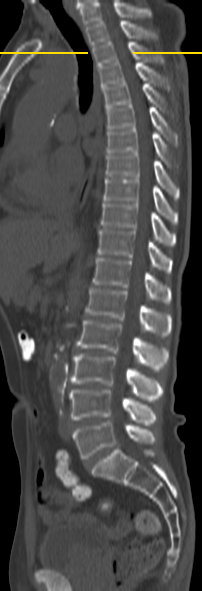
Sagittal CT along the spine; the yellow line, broken over the vertebra, marks the level of the next picture.
The line crosses the T3 vertebral body.
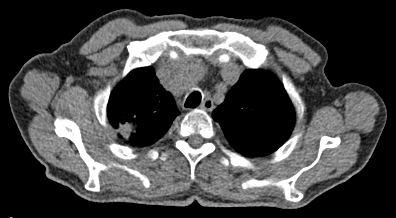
CT, axial slice, soft-tissue window.
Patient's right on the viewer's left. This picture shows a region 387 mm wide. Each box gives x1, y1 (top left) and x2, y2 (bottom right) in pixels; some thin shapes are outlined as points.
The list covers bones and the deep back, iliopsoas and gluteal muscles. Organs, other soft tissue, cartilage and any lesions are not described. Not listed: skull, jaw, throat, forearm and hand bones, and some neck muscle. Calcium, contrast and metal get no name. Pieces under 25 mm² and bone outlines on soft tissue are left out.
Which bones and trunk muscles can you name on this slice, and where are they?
[{"structure": "T3", "location": "x1=181 y1=109 x2=212 y2=137 and outline 178,141 185,141 192,149 202,148 203,145 214,146 214,150 195,163 192,176 190,161 176,147"}, {"structure": "part of T4", "location": "x1=221 y1=157 x2=226 y2=164"}, {"structure": "left rib 1", "location": "x1=226 y1=32 x2=266 y2=68"}, {"structure": "left rib 2", "location": "x1=283 y1=78 x2=303 y2=117"}, {"structure": "left rib 3", "location": "x1=272 y1=137 x2=297 y2=162"}, {"structure": "left rib 4", "location": "x1=222 y1=147 x2=246 y2=165"}, {"structure": "right rib 1", "location": "x1=123 y1=31 x2=170 y2=76"}, {"structure": "right rib 2", "location": "x1=95 y1=89 x2=109 y2=123"}, {"structure": "right rib 3", "location": "x1=112 y1=145 x2=135 y2=157"}, {"structure": "right rib 4", "location": "x1=146 y1=149 x2=158 y2=158"}, {"structure": "sternum", "location": "x1=168 y1=29 x2=228 y2=53"}, {"structure": "left clavicle", "location": "x1=220 y1=54 x2=228 y2=60"}, {"structure": "right clavicle", "location": "x1=170 y1=52 x2=176 y2=57"}, {"structure": "left scapula", "location": "outline 324,136 338,138 339,143 325,148 317,162 297,177 293,186 301,195 298,200 287,199 282,189 275,185 245,186 251,180 276,184 277,180 292,177 317,158"}, {"structure": "right scapula", "location": "outline 58,119 76,124 83,147 94,161 103,165 107,158 120,157 147,184 144,185 118,161 110,161 106,164 113,174 103,170 99,174 99,190 88,189 89,168 76,145 56,133"}, {"structure": "left paraspinal muscles", "location": "x1=198 y1=157 x2=229 y2=184"}, {"structure": "right paraspinal muscles", "location": "x1=158 y1=154 x2=188 y2=182"}]